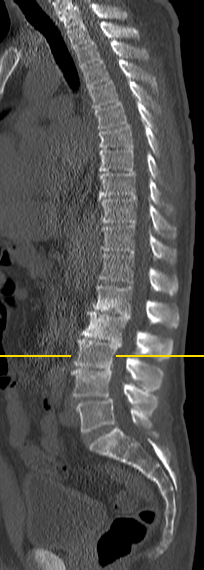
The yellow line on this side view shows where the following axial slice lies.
The line runs through the body of L3.
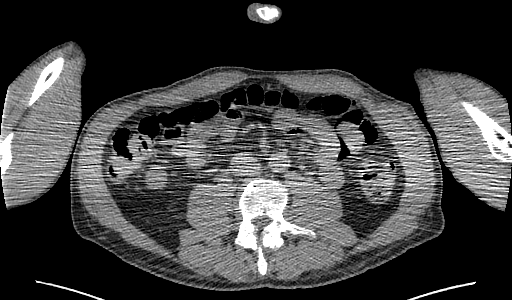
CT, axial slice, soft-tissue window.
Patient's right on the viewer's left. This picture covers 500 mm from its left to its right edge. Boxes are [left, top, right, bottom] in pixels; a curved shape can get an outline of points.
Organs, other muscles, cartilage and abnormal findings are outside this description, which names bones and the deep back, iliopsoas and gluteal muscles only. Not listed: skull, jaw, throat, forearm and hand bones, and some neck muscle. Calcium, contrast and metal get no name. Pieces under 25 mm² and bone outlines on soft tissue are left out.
Part of L2 at [258, 249, 265, 274] and [244, 233, 256, 249] and [263, 233, 273, 246]. L3 vertebra at [235, 179, 314, 246]. Left deep back muscles at [269, 236, 337, 277]. The right deep back muscles are at [184, 243, 254, 280]. Left psoas at [289, 176, 339, 225]. Right psoas at [188, 179, 234, 231].